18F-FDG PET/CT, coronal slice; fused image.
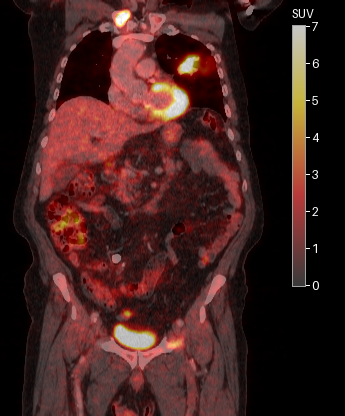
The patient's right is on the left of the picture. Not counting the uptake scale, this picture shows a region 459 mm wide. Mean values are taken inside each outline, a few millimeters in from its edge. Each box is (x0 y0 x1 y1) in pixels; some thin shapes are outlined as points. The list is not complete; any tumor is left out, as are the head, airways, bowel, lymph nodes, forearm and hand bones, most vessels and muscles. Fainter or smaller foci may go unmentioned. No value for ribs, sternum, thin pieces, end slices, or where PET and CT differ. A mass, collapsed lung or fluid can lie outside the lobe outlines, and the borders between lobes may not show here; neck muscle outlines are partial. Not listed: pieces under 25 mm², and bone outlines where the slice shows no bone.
The plane lies in the middle of the trunk.
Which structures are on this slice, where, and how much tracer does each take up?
| Structure | Location | Uptake |
|---|---|---|
| bladder | (114 326 154 348) | peak above the display maximum of SUV 7 |
| gallbladder | (49 161 78 190) | mean SUV 1.6, below the liver |
| liver | outline 80,96 98,99 112,111 124,114 139,126 162,125 149,132 141,132 130,136 117,153 108,155 101,162 61,160 57,163 53,173 48,176 48,183 53,189 50,196 47,200 40,201 41,163 48,143 49,129 62,103 73,97 | mean SUV 2.1 |
| lower lobe of the left lung | outline 218,90 221,92 221,104 225,119 223,119 220,111 208,106 196,106 200,101 203,101 | - |
| lower lobe of the right lung | (56 101 62 108) | - |
| middle lobe of the right lung | (57 77 110 102) | mean SUV 0.4, well below the liver |
| upper lobe of the left lung | (155 34 220 106) | mean SUV 0.7, well below the liver |
| upper lobe of the right lung | (63 32 111 78) | mean SUV 0.5, well below the liver |
| pancreas | (115 174 139 205) and (165 159 180 175) | mean SUV 1.5, below the liver |
| stomach with its contents | (160 122 182 147) | mean SUV 2.1, similar to the liver |
| heart muscle | outline 163,81 173,82 183,92 185,108 179,115 171,119 154,119 144,113 143,105 155,114 167,114 174,111 178,106 178,97 171,89 166,87 152,89 157,82 | above the display maximum of SUV 7 |
| right atrium | (105 82 140 115) | mean SUV 1.7, below the liver |
| left ventricle | (141 88 177 113) | mean SUV 3.1, above the liver |
| aorta | (111 39 145 96) | mean SUV 1.5, below the liver |
| left external iliac or femoral artery | (176 319 183 325) | - |
| right external iliac artery | (90 311 98 321) | - |
| right common iliac artery | (120 262 124 267) | - |
| left external iliac or femoral vein | (172 322 179 334) | - |
| right external iliac or femoral vein | (93 319 101 333) | - |
| portal or splenic vein | (121 169 134 177) and (90 131 102 138) and (155 167 162 173) | mean SUV 1.3, below the liver |
| pulmonary artery | (134 58 153 76) | mean SUV 1.8, similar to the liver |
| left gluteus minimus | (214 290 221 303) | - |
| left iliopsoas muscle | (184 283 211 364) | mean SUV 1.0 |
| right iliopsoas muscle | (63 294 89 361) | mean SUV 1.3 |
| left pubis | outline 163,337 169,343 175,343 176,341 178,343 182,340 170,351 161,351 152,357 141,368 138,352 153,349 160,344 | mean SUV 1.7 away from the focus |
| left iliac bone | outline 216,274 223,275 224,280 213,292 210,301 203,305 204,318 203,321 200,321 200,307 209,295 212,279 | mean SUV 1.7 |
| right pubis | outline 111,337 121,349 135,352 135,364 132,368 129,362 117,353 102,348 101,343 109,341 | mean SUV 1.6 |
| right iliac bone | (52 272 68 301) and (71 307 74 318) | mean SUV 1.7 |
| left clavicle | (149 13 164 31) | mean SUV 1.9 |
| right clavicle | (112 9 129 27) | overlapped by the focus |
| sternum | (119 19 151 40) | - |
| right ribs | (99 22 107 31) and (82 30 90 36) and (70 45 75 50) and (61 58 67 66) and (56 73 61 81) and (54 88 58 98) and (49 109 53 121) and (41 137 46 147) and (37 163 39 173) | - |
| left ribs | (165 24 178 35) and (191 36 197 38) and (207 45 213 50) and (214 54 220 63) and (218 69 222 78) and (221 84 226 95) and (224 105 230 117) and (228 129 232 140) and (236 152 240 160) and (242 180 246 190) | - |
A focus of increased uptake lies in the right clavicle, at (115 11 130 25); peak above the display maximum of SUV 7. Focal uptake in the left lung field, in or next to the upper lobe of the left lung, at (177 54 207 74): peak above the display maximum of SUV 7. There is a focus of increased uptake in the left superior pubic ramus (SUV up to 4.1 here), at (174 343 176 346).
There is increased uptake outside the named organs at (60 219 67 228), (74 217 78 222) and (79 236 82 243) (highest among them: SUV up to 5.2 here). Uptake is also increased at (124 311 129 316) (SUV up to 5.5 here).